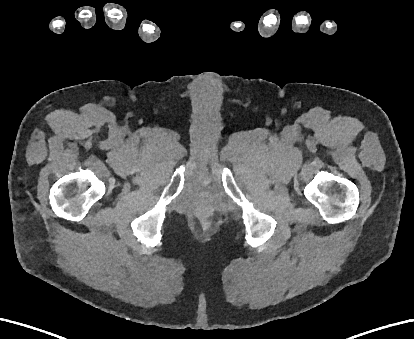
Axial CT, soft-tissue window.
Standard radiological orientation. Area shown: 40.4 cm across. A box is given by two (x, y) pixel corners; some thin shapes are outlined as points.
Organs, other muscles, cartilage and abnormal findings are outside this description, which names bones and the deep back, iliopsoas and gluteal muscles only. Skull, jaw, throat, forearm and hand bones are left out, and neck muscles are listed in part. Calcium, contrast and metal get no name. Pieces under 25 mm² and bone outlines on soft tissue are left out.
The slice passes through the pelvis.
Left ischiopubic ramus and ischium: outline (224, 167) (231, 172) (235, 185) (248, 202) (275, 221) (274, 231) (263, 245) (247, 243) (243, 215) (224, 189) (221, 179). Right ischiopubic ramus and ischium: outline (181, 166) (182, 188) (165, 207) (159, 243) (154, 248) (147, 248) (135, 237) (130, 223) (157, 205) (173, 172). Left femur: (304, 170)-(360, 222). Right femur at (49, 169)-(105, 220). Left gluteus maximus at (228, 227)-(356, 304). Right gluteus maximus: (49, 227)-(181, 303). Left iliopsoas muscle at (306, 161)-(319, 175). Right iliopsoas muscle at (88, 161)-(104, 174).